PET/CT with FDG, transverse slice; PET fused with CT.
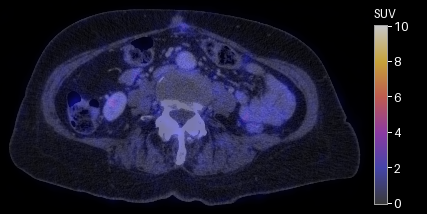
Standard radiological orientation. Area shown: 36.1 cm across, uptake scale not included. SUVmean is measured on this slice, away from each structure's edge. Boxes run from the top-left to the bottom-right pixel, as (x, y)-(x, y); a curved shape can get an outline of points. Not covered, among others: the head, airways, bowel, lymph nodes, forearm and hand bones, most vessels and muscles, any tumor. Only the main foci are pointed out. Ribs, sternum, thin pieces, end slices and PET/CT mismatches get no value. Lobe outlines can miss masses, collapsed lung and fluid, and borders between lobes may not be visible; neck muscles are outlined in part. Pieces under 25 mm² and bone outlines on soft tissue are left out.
Abdominal level.
Outlined structures:
Right kidney: (102, 91)-(126, 121)
Aorta: (176, 51)-(195, 68); SUVmean 1.8
Inferior vena cava: (159, 65)-(174, 73)
Left deep back muscles: (188, 136)-(249, 175); SUVmean 0.9
Right deep back muscles: (116, 133)-(174, 172); SUVmean 0.8
Left psoas: (213, 83)-(234, 113); SUVmean 1.2
Right psoas: (128, 80)-(152, 112); SUVmean 1.1
Vertebrae (parts of two levels): (156, 102)-(180, 136) and (184, 105)-(200, 110) and outline (196, 114) (203, 120) (206, 133) (199, 136) (201, 131) (194, 124) (184, 129) (184, 156) (178, 162) (179, 134) (176, 131) (183, 128) and (141, 116)-(149, 119) and (162, 123)-(175, 139) and (187, 125)-(197, 135)